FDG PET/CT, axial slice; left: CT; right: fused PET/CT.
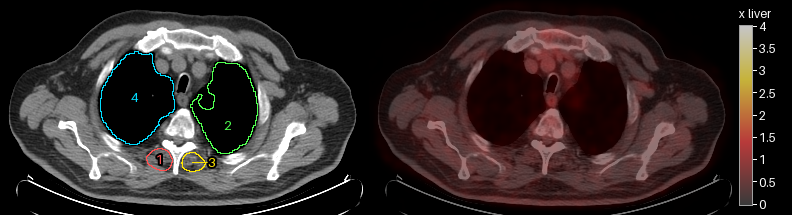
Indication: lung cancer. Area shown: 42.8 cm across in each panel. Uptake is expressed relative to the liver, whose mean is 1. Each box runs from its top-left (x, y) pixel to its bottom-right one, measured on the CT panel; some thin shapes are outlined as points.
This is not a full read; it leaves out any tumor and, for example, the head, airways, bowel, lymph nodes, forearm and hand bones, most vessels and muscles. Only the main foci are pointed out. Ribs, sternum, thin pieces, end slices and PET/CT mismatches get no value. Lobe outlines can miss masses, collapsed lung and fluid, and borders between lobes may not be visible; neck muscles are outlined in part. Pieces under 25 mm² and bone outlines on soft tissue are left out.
The slice passes through the chest.
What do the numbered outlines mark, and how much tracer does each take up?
1: right deep back muscles, mean uptake 0.4 times the liver's
2: left upper lobe, mean uptake 0.2 times the liver's
3: left deep back muscles, mean uptake 0.4 times the liver's
4: right upper lobe, mean uptake 0.2 times the liver's
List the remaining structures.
Right clavicle: (161, 45) to (171, 53)
Left scapula: outline (293, 120) (303, 122) (305, 131) (290, 139) (278, 165) (276, 178) (268, 177) (273, 162) (262, 156) (236, 168) (259, 153) (271, 153); mean uptake 0.4 times the liver's
Right scapula: outline (61, 121) (75, 122) (81, 142) (92, 154) (96, 156) (103, 151) (114, 151) (130, 163) (132, 168) (113, 154) (103, 155) (96, 160) (99, 176) (91, 177) (89, 174) (92, 160) (89, 153) (78, 143) (71, 129) (59, 126)
Sternum: (165, 29) to (215, 50)
Vertebra: (166, 111) to (193, 138) and outline (164, 141) (176, 147) (188, 143) (195, 146) (185, 151) (179, 158) (177, 173) (173, 172) (174, 158) (163, 145); mean uptake 0.7 times the liver's
Right ribs: (136, 31) to (153, 53) and (96, 62) to (112, 86) and (104, 135) to (120, 150)
Left ribs: (227, 43) to (241, 61) and (258, 89) to (268, 123) and (223, 154) to (240, 163)